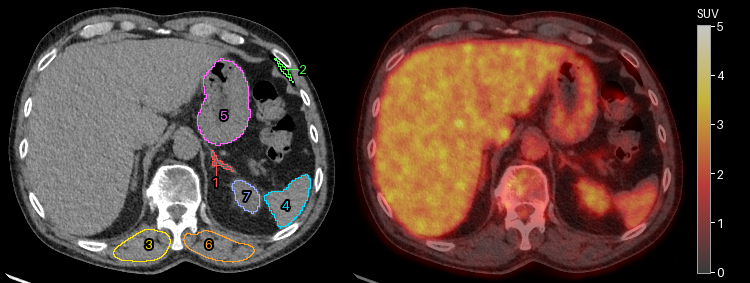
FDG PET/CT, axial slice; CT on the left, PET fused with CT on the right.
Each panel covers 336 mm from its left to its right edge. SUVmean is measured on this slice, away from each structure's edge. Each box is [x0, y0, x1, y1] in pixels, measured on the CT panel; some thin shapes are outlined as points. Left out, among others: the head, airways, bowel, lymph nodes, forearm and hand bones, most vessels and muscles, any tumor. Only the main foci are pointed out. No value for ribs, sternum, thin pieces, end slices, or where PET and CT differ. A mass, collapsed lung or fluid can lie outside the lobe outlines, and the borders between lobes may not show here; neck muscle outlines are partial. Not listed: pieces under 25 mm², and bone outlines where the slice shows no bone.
Abdomen.
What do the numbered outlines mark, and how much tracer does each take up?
1: left adrenal gland
2: left upper lobe
3: right deep back muscles, SUVmean about 0.5
4: spleen, SUVmean about 2.0
5: stomach, SUVmean about 1.7
6: left deep back muscles, SUVmean about 0.6
7: left kidney, SUVmean about 2.8
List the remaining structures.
Right adrenal gland: [131, 155, 139, 190]
Liver: [27, 38, 223, 234]; SUVmean about 2.8
Aorta: [172, 134, 199, 159]; SUVmean about 1.8
Inferior vena cava: [134, 134, 150, 148]
Portal and splenic vein: [248, 158, 257, 168]
Vertebrae (parts of two levels): [148, 165, 199, 231] and outline 169,220 177,226 183,221 192,223 179,234 180,249 173,249 172,247 174,243 173,232 167,227 160,226 160,223; SUVmean about 2.0
Right ribs: [38, 51, 54, 70] and [25, 99, 30, 116] and [20, 140, 26, 157] and [29, 193, 43, 217] and [78, 241, 105, 251]
Left ribs: [274, 51, 290, 67] and [301, 91, 309, 105] and [310, 126, 317, 141] and [315, 169, 321, 190] and [272, 224, 297, 240]